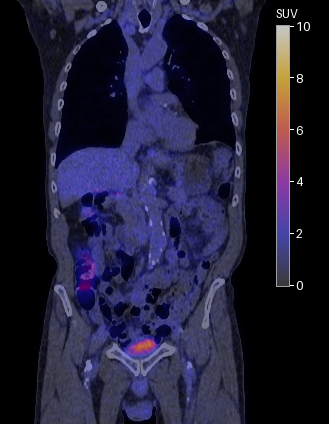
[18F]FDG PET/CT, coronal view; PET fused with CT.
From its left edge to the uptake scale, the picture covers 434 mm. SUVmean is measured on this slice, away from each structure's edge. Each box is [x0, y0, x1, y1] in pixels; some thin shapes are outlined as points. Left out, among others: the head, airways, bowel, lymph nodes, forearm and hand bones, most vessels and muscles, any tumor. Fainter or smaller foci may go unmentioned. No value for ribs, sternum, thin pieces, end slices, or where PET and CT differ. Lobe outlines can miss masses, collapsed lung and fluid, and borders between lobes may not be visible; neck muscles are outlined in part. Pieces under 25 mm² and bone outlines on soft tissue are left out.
The plane lies in the middle of the trunk.
[{"structure": "urinary bladder", "location": "[125, 340, 156, 357]", "uptake": "peak SUV 6.7 in this picture"}, {"structure": "liver", "location": "[56, 146, 139, 207]", "uptake": "SUVmean 1.8"}, {"structure": "left lower lobe", "location": "[196, 86, 233, 147]", "uptake": "SUVmean 0.3"}, {"structure": "right lower lobe", "location": "[55, 109, 125, 164]", "uptake": "SUVmean 0.3"}, {"structure": "right middle lobe", "location": "[63, 73, 125, 115]", "uptake": "SUVmean 0.3"}, {"structure": "left upper lobe", "location": "[162, 15, 228, 121]", "uptake": "SUVmean 0.3"}, {"structure": "right upper lobe", "location": "[68, 21, 127, 80]", "uptake": "SUVmean 0.3"}, {"structure": "pancreas", "location": "[118, 199, 135, 224] and [168, 188, 186, 202]", "uptake": "SUVmean 1.2"}, {"structure": "stomach", "location": "[154, 152, 210, 194]", "uptake": "SUVmean 0.8"}, {"structure": "left thyroid lobe", "location": "[150, 2, 160, 27]", "uptake": "SUVmean 1.1"}, {"structure": "right thyroid lobe", "location": "[128, 4, 137, 23]", "uptake": "SUVmean 1.2"}, {"structure": "myocardium", "location": "outline 176,114 186,114 197,124 197,136 194,142 185,149 172,149 161,142 161,137 168,143 183,143 189,138 189,126 182,119 175,117", "uptake": "SUVmean 0.8"}, {"structure": "left atrium", "location": "[139, 96, 172, 134]", "uptake": "SUVmean 1.4"}, {"structure": "right atrium", "location": "[126, 118, 150, 142]", "uptake": "SUVmean 1.4"}, {"structure": "left ventricle", "location": "[161, 118, 189, 142]", "uptake": "SUVmean 1.2"}, {"structure": "aorta", "location": "[140, 180, 165, 267] and [140, 39, 166, 68]", "uptake": "SUVmean 1.4"}, {"structure": "left external iliac or femoral artery", "location": "[176, 325, 181, 331]"}, {"structure": "right external iliac or femoral artery", "location": "[98, 325, 104, 331]"}, {"structure": "right femoral artery", "location": "[86, 362, 90, 369]"}, {"structure": "left external iliac or femoral vein", "location": "[172, 328, 179, 340]"}, {"structure": "right external iliac or femoral vein", "location": "[96, 330, 106, 344]"}, {"structure": "inferior vena cava", "location": "[120, 133, 139, 160] and [139, 212, 145, 234] and [128, 178, 133, 187]", "uptake": "SUVmean 1.5"}, {"structure": "pulmonary artery", "location": "[143, 69, 162, 89]", "uptake": "SUVmean 1.5"}, {"structure": "left gluteus medius", "location": "[220, 313, 224, 322]"}, {"structure": "left gluteus minimus", "location": "[211, 295, 221, 329]", "uptake": "SUVmean 0.5"}, {"structure": "right gluteus minimus", "location": "[59, 308, 61, 312]"}, {"structure": "left iliopsoas", "location": "[185, 293, 208, 365]", "uptake": "SUVmean 0.7"}, {"structure": "right iliopsoas", "location": "[69, 311, 92, 363]", "uptake": "SUVmean 0.6"}, {"structure": "left pubic bone", "location": "outline 165,341 168,345 174,345 174,352 162,355 143,376 140,372 140,360 151,355", "uptake": "SUVmean 0.9"}, {"structure": "left ilium", "location": "outline 217,278 223,278 223,282 214,291 210,300 207,315 208,325 207,327 201,327 204,304 210,287", "uptake": "SUVmean 0.7"}, {"structure": "right pubic bone", "location": "outline 112,343 115,343 130,358 137,360 139,370 136,376 119,359 109,357 106,354", "uptake": "SUVmean 1.1"}, {"structure": "right ilium", "location": "[54, 283, 71, 316] and [72, 319, 74, 325]", "uptake": "SUVmean 0.8"}, {"structure": "left clavicle", "location": "[180, 0, 188, 5]"}, {"structure": "right clavicle", "location": "[96, 2, 105, 10]"}, {"structure": "right ribs", "location": "[101, 19, 109, 25] and [87, 30, 94, 37] and [73, 45, 80, 53] and [65, 64, 70, 70] and [60, 83, 66, 89] and [58, 99, 62, 110] and [55, 122, 59, 134] and [51, 152, 54, 164] and [51, 180, 55, 190] and [53, 208, 58, 217]"}, {"structure": "left ribs", "location": "[182, 15, 192, 20] and [198, 23, 207, 29] and [213, 38, 221, 44] and [222, 51, 228, 59] and [227, 69, 232, 78] and [230, 90, 235, 98] and [232, 113, 236, 125] and [236, 141, 240, 153] and [236, 165, 239, 175] and [233, 195, 237, 203]"}]
Further areas of uptake in the abdomen or pelvis: [80, 285, 88, 288]; peak SUV 4.3 in this picture.